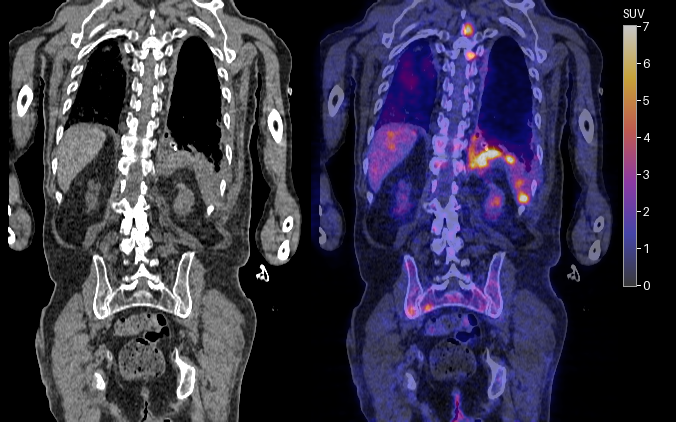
PET/CT with FDG, coronal view; left: CT; right: fused PET/CT.
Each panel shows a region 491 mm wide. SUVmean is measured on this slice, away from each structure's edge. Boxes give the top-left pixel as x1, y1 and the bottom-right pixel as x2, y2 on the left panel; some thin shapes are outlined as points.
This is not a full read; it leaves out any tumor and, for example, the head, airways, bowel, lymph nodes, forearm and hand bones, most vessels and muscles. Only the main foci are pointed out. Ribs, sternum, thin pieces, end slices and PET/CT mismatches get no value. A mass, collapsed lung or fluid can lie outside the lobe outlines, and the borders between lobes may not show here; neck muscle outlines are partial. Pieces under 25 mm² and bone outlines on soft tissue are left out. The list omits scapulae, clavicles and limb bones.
The plane lies in the back part of the trunk.
[{"structure": "left kidney", "location": "x1=173 y1=182 x2=193 y2=215"}, {"structure": "right kidney", "location": "x1=85 y1=193 x2=97 y2=209 and x1=87 y1=180 x2=92 y2=188"}, {"structure": "liver", "location": "x1=57 y1=124 x2=105 y2=192", "uptake": "SUVmean about 2.5"}, {"structure": "left lower lobe", "location": "x1=167 y1=38 x2=222 y2=158", "uptake": "SUVmean about 0.8, well below the liver"}, {"structure": "right lower lobe", "location": "x1=70 y1=47 x2=127 y2=130 and x1=65 y1=116 x2=71 y2=127 and x1=84 y1=62 x2=87 y2=68", "uptake": "SUVmean about 1.3, below the liver"}, {"structure": "right upper lobe", "location": "x1=98 y1=39 x2=114 y2=48"}, {"structure": "spleen", "location": "x1=200 y1=167 x2=214 y2=190"}, {"structure": "left deep back muscles", "location": "x1=152 y1=219 x2=172 y2=256 and x1=154 y1=13 x2=172 y2=37", "uptake": "SUVmean about 0.8 away from the focus"}, {"structure": "right deep back muscles", "location": "x1=100 y1=233 x2=128 y2=275 and x1=126 y1=11 x2=148 y2=38", "uptake": "SUVmean about 0.7"}, {"structure": "left gluteus maximus", "location": "x1=201 y1=289 x2=242 y2=421", "uptake": "SUVmean about 0.7"}, {"structure": "right gluteus maximus", "location": "x1=51 y1=293 x2=92 y2=421", "uptake": "SUVmean about 0.6"}, {"structure": "left gluteus medius", "location": "x1=190 y1=261 x2=207 y2=307", "uptake": "SUVmean about 0.8"}, {"structure": "right gluteus medius", "location": "x1=82 y1=264 x2=95 y2=308", "uptake": "SUVmean about 0.9"}, {"structure": "right psoas", "location": "x1=110 y1=182 x2=116 y2=200"}, {"structure": "left hip bone", "location": "x1=173 y1=251 x2=193 y2=318 and x1=175 y1=349 x2=194 y2=398", "uptake": "SUVmean about 1.7"}, {"structure": "right hip bone", "location": "x1=93 y1=255 x2=111 y2=318 and x1=95 y1=373 x2=104 y2=389", "uptake": "SUVmean about 2.0 away from the focus"}, {"structure": "sacrum", "location": "x1=107 y1=279 x2=177 y2=314", "uptake": "SUVmean about 2.3"}, {"structure": "vertebrae (parts of 15 levels)", "location": "x1=150 y1=9 x2=153 y2=18 and x1=150 y1=24 x2=154 y2=35 and x1=129 y1=30 x2=137 y2=40 and x1=142 y1=32 x2=172 y2=50 and x1=134 y1=51 x2=147 y2=59 and x1=153 y1=51 x2=163 y2=59 and x1=140 y1=62 x2=142 y2=76 and x1=155 y1=66 x2=158 y2=78 and x1=138 y1=84 x2=141 y2=95 and x1=153 y1=86 x2=156 y2=100 and x1=135 y1=101 x2=140 y2=112 and x1=151 y1=103 x2=155 y2=115 and x1=129 y1=118 x2=137 y2=134 and x1=146 y1=120 x2=153 y2=136 and x1=123 y1=137 x2=136 y2=155 and x1=142 y1=139 x2=151 y2=157 and x1=120 y1=158 x2=134 y2=173 and x1=142 y1=159 x2=151 y2=173 and x1=120 y1=180 x2=124 y2=190 and x1=141 y1=182 x2=146 y2=192 and x1=112 y1=195 x2=148 y2=232 and x1=124 y1=214 x2=147 y2=252 and x1=120 y1=219 x2=126 y2=233 and x1=146 y1=236 x2=152 y2=248 and x1=119 y1=240 x2=125 y2=252 and x1=135 y1=248 x2=147 y2=263 and x1=150 y1=259 x2=154 y2=265 and x1=155 y1=259 x2=158 y2=263 and outline 140,264 144,266 149,274 155,276 156,280 146,277 145,275 138,275 135,278 131,278 131,276 136,273", "uptake": "SUVmean about 1.9"}, {"structure": "right ribs", "location": "x1=90 y1=24 x2=103 y2=37 and outline 110,30 122,30 124,33 116,37 102,38 78,59 84,47 95,43 and x1=125 y1=43 x2=133 y2=52 and x1=132 y1=60 x2=138 y2=70 and x1=71 y1=66 x2=81 y2=78 and x1=132 y1=77 x2=137 y2=89 and x1=68 y1=83 x2=76 y2=93 and x1=130 y1=96 x2=134 y2=108 and x1=63 y1=99 x2=70 y2=113 and x1=126 y1=113 x2=131 y2=123 and x1=56 y1=126 x2=62 y2=143 and x1=52 y1=158 x2=56 y2=173 and x1=56 y1=191 x2=60 y2=202"}, {"structure": "left ribs", "location": "outline 190,17 194,17 201,23 206,24 211,30 212,37 198,25 190,23 and x1=173 y1=28 x2=185 y2=37 and x1=164 y1=45 x2=171 y2=55 and x1=211 y1=47 x2=222 y2=59 and x1=159 y1=62 x2=165 y2=76 and x1=218 y1=69 x2=226 y2=80 and x1=157 y1=81 x2=162 y2=93 and x1=223 y1=88 x2=229 y2=102 and x1=156 y1=98 x2=161 y2=110 and x1=223 y1=114 x2=228 y2=127 and x1=154 y1=118 x2=157 y2=127 and x1=153 y1=141 x2=155 y2=145 and x1=226 y1=144 x2=230 y2=162 and x1=151 y1=167 x2=153 y2=172 and x1=220 y1=180 x2=224 y2=194 and x1=208 y1=204 x2=212 y2=215"}]
Increased uptake in or close to the left kidney lies at x1=184 y1=199 x2=186 y2=203; peak SUV 4.4 in this picture.
A focus of increased uptake lies in the lower chest or upper abdomen, left of the midline, at x1=158 y1=146 x2=190 y2=168; peak over SUV 7, where the scale ends. There is a focus of increased uptake at the edge of the left deep back muscles (peak over SUV 7, where the scale ends), at x1=153 y1=24 x2=161 y2=35. Focal uptake in the spleen, at x1=205 y1=180 x2=210 y2=185: peak SUV 4.7 in this picture. There is a focus of increased uptake in the right hip bone (peak SUV 4.1 in this picture), at x1=99 y1=309 x2=100 y2=312.
Further areas of uptake in the abdomen or pelvis: x1=207 y1=191 x2=217 y2=202 and x1=193 y1=156 x2=203 y2=164; highest among them: peak over SUV 7, where the scale ends.